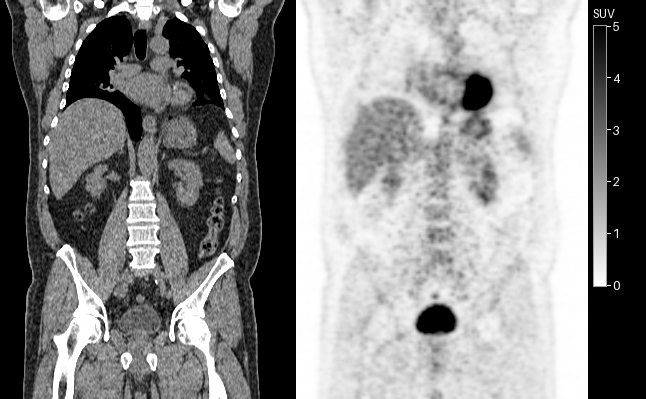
[18F]FDG PET/CT, coronal slice; CT on the left, PET in inverted gray scale on the right.
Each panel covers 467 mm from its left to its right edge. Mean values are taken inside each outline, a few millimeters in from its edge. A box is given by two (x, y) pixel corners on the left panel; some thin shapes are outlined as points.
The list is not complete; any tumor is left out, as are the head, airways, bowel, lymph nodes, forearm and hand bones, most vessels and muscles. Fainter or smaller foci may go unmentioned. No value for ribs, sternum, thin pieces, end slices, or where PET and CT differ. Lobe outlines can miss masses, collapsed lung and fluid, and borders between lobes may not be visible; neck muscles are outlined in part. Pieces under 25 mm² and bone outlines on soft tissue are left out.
The plane lies in the middle of the trunk.
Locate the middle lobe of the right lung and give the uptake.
At (66, 77)-(114, 96); mean SUV 0.7, well below the liver.
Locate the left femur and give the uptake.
Outline (190, 317) (203, 318) (207, 326) (209, 353) (213, 358) (214, 370) (222, 382) (226, 398) (209, 398) (206, 358) (198, 347) (194, 344) (183, 344) (178, 336) (180, 320); mean SUV 0.5.
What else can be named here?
Spleen: (213, 133)-(234, 162); mean SUV 1.4, below the liver
Left humerus: (218, 0)-(243, 16); mean SUV 0.3
Right pubis: (121, 352)-(131, 368); mean SUV 1.1
Upper lobe of the right lung: (70, 17)-(131, 80); mean SUV 0.5, well below the liver
Left gluteus medius: (219, 270)-(237, 325); mean SUV 0.7
Right humerus: (40, 0)-(68, 20); mean SUV 0.5
Left iliac artery: (167, 290)-(170, 297)
Stomach with its contents: (162, 116)-(196, 147); mean SUV 2.3, similar to the liver
Right gluteus medius: (41, 259)-(67, 334); mean SUV 0.7
Left ribs: (154, 6)-(158, 12) and (176, 13)-(186, 21) and (196, 26)-(203, 35) and (208, 43)-(213, 51) and (213, 58)-(217, 66) and (216, 73)-(222, 83) and (220, 90)-(225, 98) and (225, 109)-(231, 117) and (232, 127)-(237, 136) and (237, 150)-(240, 158) and (237, 172)-(240, 181) and (232, 195)-(236, 201)
Left kidney: (168, 159)-(201, 205); mean SUV 2.6, above the liver
Right clavicle: (94, 0)-(103, 6)
Right scapula: (74, 0)-(81, 12)
Left scapula: (209, 0)-(212, 6)
Left iliac bone and acetabulum: outline (221, 253) (227, 255) (232, 265) (226, 271) (221, 272) (209, 288) (201, 307) (203, 316) (188, 317) (180, 325) (176, 325) (172, 332) (173, 340) (171, 340) (169, 338) (169, 328) (171, 327) (171, 317) (174, 309) (200, 286); mean SUV 1.0
Left iliopsoas muscle: outline (158, 195) (164, 200) (182, 242) (184, 259) (186, 260) (186, 272) (184, 274) (189, 277) (206, 260) (215, 259) (214, 265) (199, 286) (182, 301) (174, 301) (171, 285) (160, 258) (161, 242) (158, 231) (160, 219) (157, 214); mean SUV 0.8
Right iliac bone and acetabulum: outline (65, 244) (72, 249) (79, 274) (97, 294) (103, 305) (108, 332) (107, 340) (104, 340) (102, 328) (98, 327) (98, 324) (93, 319) (74, 316) (79, 304) (76, 283) (65, 260) (60, 256) (56, 256) (57, 251); mean SUV 0.9
Portal or splenic vein: (201, 146)-(206, 151)
Heart muscle: (169, 82)-(190, 108); above the display maximum of SUV 5
Right gluteus minimus: (56, 273)-(78, 327); mean SUV 0.7
Right adrenal: (118, 148)-(123, 153)
Aorta: (138, 135)-(154, 175) and (150, 37)-(168, 53); mean SUV 2.1, similar to the liver
Right iliac vein: (119, 268)-(128, 297); mean SUV 1.5, below the liver
Pulmonary artery: (115, 64)-(139, 78) and (151, 56)-(168, 70); mean SUV 1.7, below the liver
Upper lobe of the left lung: (163, 19)-(222, 108); mean SUV 0.7, well below the liver
Bladder: (119, 305)-(159, 332); peak above the display maximum of SUV 5
Right ribs: (108, 2)-(133, 16) and (86, 24)-(95, 31) and (76, 39)-(81, 50) and (69, 56)-(74, 65) and (65, 69)-(70, 78) and (63, 82)-(67, 91) and (60, 99)-(64, 108) and (51, 116)-(56, 126) and (44, 137)-(48, 143) and (43, 159)-(45, 168) and (44, 185)-(48, 192)
Liver: (48, 99)-(126, 198); mean SUV 2.2
Lower lobe of the left lung: (194, 103)-(199, 104)
Vertebrae (parts of six levels): (137, 0)-(152, 5) and (136, 7)-(151, 18) and (129, 180)-(153, 199) and (127, 204)-(158, 222) and (127, 225)-(158, 244) and (129, 247)-(157, 267); mean SUV 2.0
Left atrium: (126, 73)-(168, 106); mean SUV 2.0, similar to the liver
Left pubis: (146, 352)-(156, 370); mean SUV 1.1
Left adrenal: (161, 152)-(165, 158)
Right kidney: (85, 163)-(107, 196); mean SUV 2.4, similar to the liver
Left clavicle: (182, 0)-(190, 5)
Left gluteus minimus: (206, 281)-(222, 329); mean SUV 0.7
Right femur: (52, 315)-(100, 398); mean SUV 0.7
Right iliac artery: (113, 277)-(121, 295)
Left iliac vein: (153, 266)-(166, 297); mean SUV 1.4, below the liver
Lower lobe of the right lung: outline (115, 92) (119, 92) (124, 99) (139, 109) (139, 138) (130, 136) (124, 112) (104, 98) (82, 96) (65, 106) (66, 97) (76, 96) (77, 94) (114, 94); mean SUV 0.5, well below the liver
Right iliopsoas muscle: (77, 193)-(126, 297); mean SUV 0.8